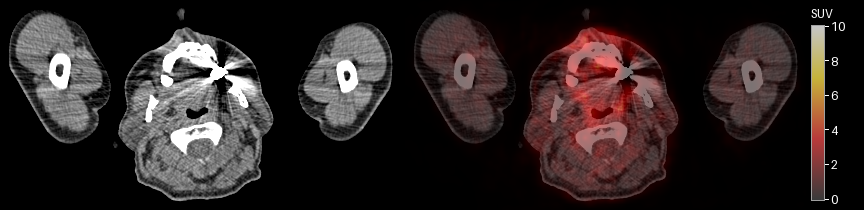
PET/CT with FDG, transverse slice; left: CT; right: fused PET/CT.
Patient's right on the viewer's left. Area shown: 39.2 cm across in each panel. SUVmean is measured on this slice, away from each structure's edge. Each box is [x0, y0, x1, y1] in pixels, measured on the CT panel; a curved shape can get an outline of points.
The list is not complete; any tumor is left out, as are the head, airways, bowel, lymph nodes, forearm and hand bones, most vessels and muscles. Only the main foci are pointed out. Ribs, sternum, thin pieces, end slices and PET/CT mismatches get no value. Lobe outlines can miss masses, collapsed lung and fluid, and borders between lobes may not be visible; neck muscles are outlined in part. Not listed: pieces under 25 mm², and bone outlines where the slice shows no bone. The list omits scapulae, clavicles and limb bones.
Level of the upper cervical spine.
[{"structure": "cervical vertebra", "location": "[173, 123, 221, 151]", "uptake": "SUVmean 1.5"}]
Focal uptake at the level of the upper neck, over 4 cm in front of the spine, near the midline, at [184, 56, 213, 73]: peak SUV 4.6 in this picture. A focus of increased uptake lies at the level of the upper neck, left of the midline, in front of the spine, at [207, 88, 227, 116]; peak SUV 4.2 in this picture. There is a focus of increased uptake at the level of the upper neck, right of the midline, next to the spine (peak SUV 4.1 in this picture), at [168, 88, 200, 127]. A focus of increased uptake lies at the level of the upper neck, over 4 cm in front of the spine, near the midline, at [163, 29, 217, 50]; peak SUV 4.0 in this picture. There is a focus of increased uptake at the level of the upper neck, over 4 cm in front of the spine (peak SUV 3.2 in this picture), at [166, 65, 181, 81].